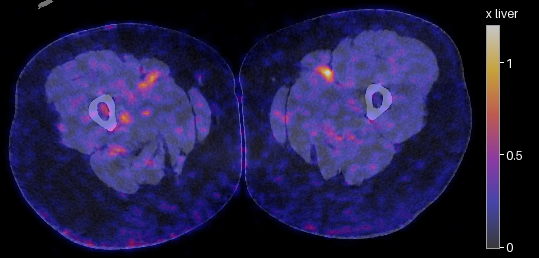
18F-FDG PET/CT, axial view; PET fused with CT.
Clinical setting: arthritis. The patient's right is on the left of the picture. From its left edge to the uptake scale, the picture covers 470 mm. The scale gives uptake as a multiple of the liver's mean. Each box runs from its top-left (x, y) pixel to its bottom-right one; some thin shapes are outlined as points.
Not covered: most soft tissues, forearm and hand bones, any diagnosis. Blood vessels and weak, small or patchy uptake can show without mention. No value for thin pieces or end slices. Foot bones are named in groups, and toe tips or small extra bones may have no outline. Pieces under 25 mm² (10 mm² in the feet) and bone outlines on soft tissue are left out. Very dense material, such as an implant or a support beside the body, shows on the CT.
The slice passes through the thighs.
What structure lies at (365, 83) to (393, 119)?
Left femur, about 0.2 x liver.
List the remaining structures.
Right femur: (88, 94) to (116, 130); about 0.3 x liver